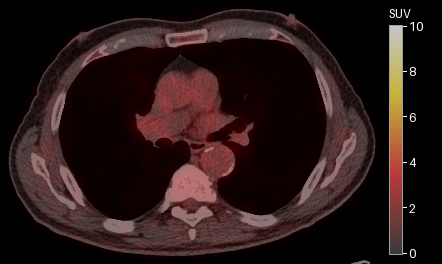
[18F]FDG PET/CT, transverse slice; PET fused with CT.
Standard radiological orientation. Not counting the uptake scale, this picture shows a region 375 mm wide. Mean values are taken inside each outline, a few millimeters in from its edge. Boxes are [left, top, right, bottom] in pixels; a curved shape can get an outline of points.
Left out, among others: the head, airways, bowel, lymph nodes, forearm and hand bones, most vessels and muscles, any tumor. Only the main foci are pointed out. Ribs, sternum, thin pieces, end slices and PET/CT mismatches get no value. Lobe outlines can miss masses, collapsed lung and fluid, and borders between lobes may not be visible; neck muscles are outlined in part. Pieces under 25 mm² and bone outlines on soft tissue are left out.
The slice passes through the chest.
Outlined structures:
Left lower lobe: [219, 139, 320, 214]; SUVmean about 0.4
Right lower lobe: [76, 142, 189, 220]; SUVmean about 0.3
Left upper lobe: [179, 39, 324, 147]; SUVmean about 0.3
Right upper lobe: [59, 48, 178, 173]; SUVmean about 0.4
Aorta: [157, 73, 189, 107] and [201, 144, 233, 177]; SUVmean about 1.9
Pulmonary artery: outline 196,70 209,70 215,74 218,81 215,100 210,106 197,110 189,123 170,137 145,138 142,132 145,125 190,104 191,76 and [239, 133, 249, 144]; SUVmean about 1.7
Left deep back muscles: [199, 219, 240, 240]; SUVmean about 0.8
Right deep back muscles: [145, 219, 187, 241]; SUVmean about 0.8
Left scapula: outline 352,134 355,135 353,150 343,159 334,177 321,187 322,182 333,172 344,142
Right scapula: outline 32,154 43,159 51,186 59,195 73,202 74,208 59,200 44,177 34,170 31,162; SUVmean about 1.1
Sternum: [165, 29, 208, 46]
Vertebrae (parts of two levels): [170, 167, 209, 200] and [171, 208, 212, 224] and [190, 228, 195, 238]; SUVmean about 1.9
Right ribs: [82, 47, 107, 67] and [51, 94, 64, 132] and outline 60,168 66,168 69,171 83,196 81,198 84,206 71,194 62,177 and [160, 193, 171, 210] and [105, 219, 136, 231]
Left ribs: [316, 70, 330, 115] and outline 324,159 323,169 317,183 313,185 307,197 298,204 305,182 314,168 and [239, 211, 273, 225]